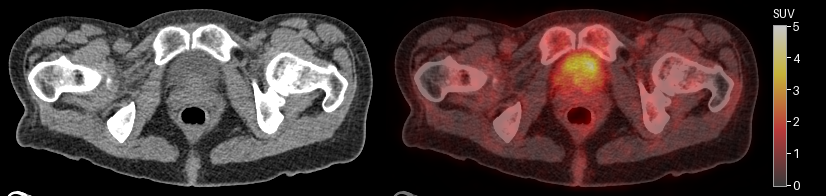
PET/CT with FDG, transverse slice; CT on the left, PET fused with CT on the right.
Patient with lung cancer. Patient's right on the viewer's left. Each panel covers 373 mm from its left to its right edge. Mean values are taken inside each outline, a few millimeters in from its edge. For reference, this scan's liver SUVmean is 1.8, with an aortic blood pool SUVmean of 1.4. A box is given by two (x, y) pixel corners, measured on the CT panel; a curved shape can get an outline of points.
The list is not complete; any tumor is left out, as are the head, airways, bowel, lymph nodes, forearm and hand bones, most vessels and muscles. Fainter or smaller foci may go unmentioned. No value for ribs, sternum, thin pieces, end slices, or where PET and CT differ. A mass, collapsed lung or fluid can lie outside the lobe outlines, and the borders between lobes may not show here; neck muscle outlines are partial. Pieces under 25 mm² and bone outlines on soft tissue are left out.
Pelvic level.
| Structure | Location | Uptake |
|---|---|---|
| bladder | (170, 52)-(218, 79) | SUV up to 4.4 here |
| left femoral artery | (259, 30)-(266, 37) | - |
| right femoral artery | (116, 40)-(122, 46) | - |
| left femoral vein | (250, 33)-(259, 43) | - |
| left gluteus maximus | (214, 113)-(339, 163) | mean SUV 0.5 |
| right gluteus maximus | outline (43, 106) (81, 113) (106, 137) (119, 144) (161, 141) (173, 150) (173, 157) (170, 160) (137, 159) (110, 153) (81, 137) (48, 128) (40, 119) | mean SUV 0.5 |
| left iliopsoas muscle | (271, 29)-(312, 56) | mean SUV 0.8 |
| right iliopsoas muscle | (79, 40)-(109, 62) | mean SUV 0.6 |
| left pubis | (193, 24)-(235, 60) | mean SUV 1.6 |
| left acetabulum and ischium | (253, 83)-(284, 132) | mean SUV 1.0 |
| right pubis | (153, 27)-(189, 65) | mean SUV 1.6 |
| right ischium | (108, 103)-(135, 142) | mean SUV 0.9 |
| left femur | (266, 52)-(347, 111) | mean SUV 0.8 |
| right femur | (28, 57)-(102, 101) and (106, 76)-(111, 84) | mean SUV 0.7 |
On PET there is increased uptake at (200, 62)-(207, 69), in or next to the bladder (SUV up to 4.4 here).